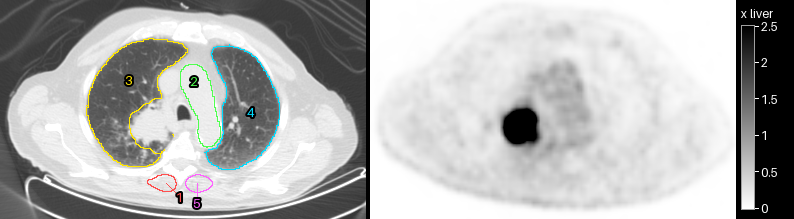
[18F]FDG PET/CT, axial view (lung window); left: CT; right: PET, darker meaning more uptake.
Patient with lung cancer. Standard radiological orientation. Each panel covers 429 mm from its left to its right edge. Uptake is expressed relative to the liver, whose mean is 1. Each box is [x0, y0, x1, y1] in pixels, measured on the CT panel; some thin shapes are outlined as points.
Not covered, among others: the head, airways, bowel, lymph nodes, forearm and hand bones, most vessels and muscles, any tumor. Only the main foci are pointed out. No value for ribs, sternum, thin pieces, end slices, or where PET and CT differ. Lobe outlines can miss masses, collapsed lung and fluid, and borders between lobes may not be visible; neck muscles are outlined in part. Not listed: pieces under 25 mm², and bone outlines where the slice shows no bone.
The slice passes through the chest.
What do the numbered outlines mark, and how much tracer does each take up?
1: right deep back muscles, mean uptake 0.4 times the liver's
2: aorta, mean uptake 0.7 times the liver's
3: right upper lobe, mean uptake 0.3 times the liver's
4: left upper lobe, mean uptake 0.2 times the liver's
5: left deep back muscles, mean uptake 0.5 times the liver's
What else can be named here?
Left scapula: outline 302,142 314,145 301,151 280,176 279,181 286,188 283,192 275,193 263,185 249,185 240,189 247,180 270,177 281,171 293,160
Right scapula: outline 47,124 58,124 64,144 88,165 103,169 107,177 99,174 71,175 80,170 80,163 64,146 60,133 56,130 48,130
Sternum: [173, 23, 206, 43]
Vertebrae (parts of two levels): [168, 133, 194, 159] and [166, 165, 173, 169] and [185, 166, 193, 170] and [164, 167, 195, 183] and [151, 174, 158, 179]; mean uptake 0.9 times the liver's
Right ribs: [84, 71, 94, 94] and [80, 117, 92, 143] and outline 165,153 167,155 165,164 150,175 123,174 117,170 139,170 152,167 162,160
Left ribs: [241, 42, 271, 77] and [280, 106, 286, 129] and [252, 145, 277, 170]
Focal uptake in the right lung field, in or next to the right upper lobe, at [132, 105, 169, 145]: peak above 2.5 times the liver's mean, the top of the scale.